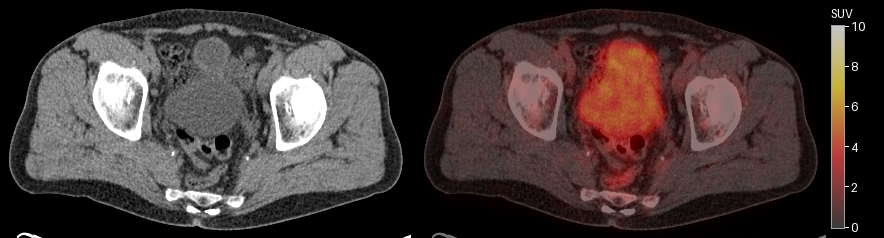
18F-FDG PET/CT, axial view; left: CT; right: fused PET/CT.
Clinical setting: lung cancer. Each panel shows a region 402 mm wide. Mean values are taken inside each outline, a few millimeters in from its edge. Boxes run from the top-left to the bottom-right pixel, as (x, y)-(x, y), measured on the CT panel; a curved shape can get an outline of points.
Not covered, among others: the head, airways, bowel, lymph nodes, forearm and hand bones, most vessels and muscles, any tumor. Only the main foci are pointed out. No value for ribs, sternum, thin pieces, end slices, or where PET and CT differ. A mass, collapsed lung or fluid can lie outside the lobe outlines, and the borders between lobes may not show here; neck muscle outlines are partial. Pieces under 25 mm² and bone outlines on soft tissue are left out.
Pelvic level.
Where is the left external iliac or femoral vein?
At (257, 61)-(273, 92).
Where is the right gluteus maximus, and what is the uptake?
Outline (40, 130) (62, 146) (114, 156) (142, 167) (153, 178) (164, 200) (152, 202) (128, 186) (96, 177) (37, 174) (31, 166) (31, 153) (35, 135); mean SUV 0.5.
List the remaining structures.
Right external iliac or femoral artery: (143, 44)-(153, 55)
Left external iliac or femoral artery: (269, 50)-(284, 63)
Left gluteus maximus: (249, 150)-(381, 206); mean SUV 0.5
Sacrum: (166, 189)-(222, 214) and (226, 197)-(242, 206); mean SUV 1.2
Right iliopsoas muscle: (86, 33)-(147, 69); mean SUV 0.7
Right iliac bone and acetabulum: (92, 61)-(147, 140); mean SUV 1.2
Right external iliac or femoral vein: (151, 55)-(159, 74)
Left gluteus minimus: (313, 76)-(348, 143); mean SUV 0.6
Left iliopsoas muscle: (277, 46)-(338, 75); mean SUV 0.7
Left iliac bone and acetabulum: (269, 76)-(325, 149); mean SUV 1.0
Right gluteus medius: (37, 69)-(87, 146); mean SUV 0.6
Bladder: (163, 38)-(243, 132); SUV up to 5.5 here
Right gluteus minimus: (68, 64)-(105, 129); mean SUV 0.6
Left gluteus medius: (316, 81)-(379, 159); mean SUV 0.6